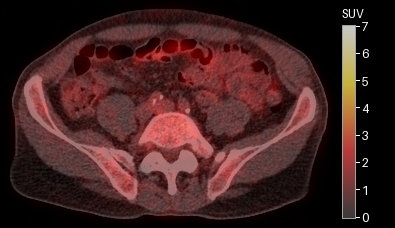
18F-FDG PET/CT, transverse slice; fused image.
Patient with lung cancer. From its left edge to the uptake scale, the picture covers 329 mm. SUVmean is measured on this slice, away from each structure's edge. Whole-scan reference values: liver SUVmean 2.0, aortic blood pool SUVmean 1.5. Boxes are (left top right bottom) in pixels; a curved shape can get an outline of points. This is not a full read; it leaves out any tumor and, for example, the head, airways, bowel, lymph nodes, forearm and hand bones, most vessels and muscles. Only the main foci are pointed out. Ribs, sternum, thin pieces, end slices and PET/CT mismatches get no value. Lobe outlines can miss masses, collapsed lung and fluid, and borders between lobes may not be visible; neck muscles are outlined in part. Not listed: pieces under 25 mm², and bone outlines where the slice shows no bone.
Pelvic level.
Left common iliac artery at (179 101 186 112). Right iliac vein: (136 106 149 119). Left paraspinal muscles (179 176 204 209): mean SUV 0.7. Right paraspinal muscles (139 173 166 207): mean SUV 0.8. The right gluteus maximus is at (82 182 113 196). The left gluteus medius is at outline 304,125 310,126 309,136 287,166 258,181 236,181 237,174 254,157, mean SUV 0.7. The right gluteus medius is at outline 22,116 29,116 51,137 95,163 107,177 106,181 70,175 50,166 40,158 26,136, mean SUV 0.7. The left psoas muscle is at (207 100 247 133), mean SUV 0.8. Left iliacus muscle, outline 291,105 293,109 286,125 275,135 241,147 233,145 237,140 278,122, mean SUV 0.7. The right psoas muscle is at (97 96 135 135), mean SUV 0.8. The right iliacus muscle is at outline 54,116 70,130 93,131 101,134 106,142 93,144 80,141 60,129, mean SUV 0.9. Left iliac bone outline 304,86 309,86 315,97 312,119 248,158 233,174 229,186 215,198 208,198 208,180 216,175 230,151 261,145 283,130 296,109: mean SUV 1.6. Right iliac bone outline 34,74 41,77 45,105 58,129 77,142 106,148 121,169 136,180 135,198 122,195 87,153 50,132 31,115 23,90: mean SUV 1.6. Sacrum at (110 148 133 169) and (214 151 224 162). Vertebra (140 113 212 156) and outline 180,153 187,157 192,170 179,170 175,174 175,192 170,193 165,173 161,170 148,172 147,167 156,154 170,165 179,159: mean SUV 2.2.